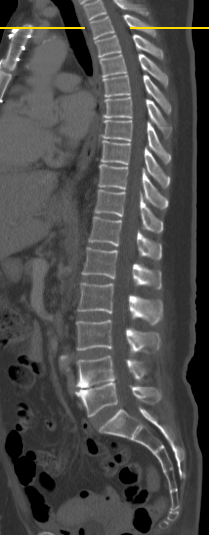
Sagittal CT along the spine; the yellow line, broken over the vertebra, marks the level of the next picture.
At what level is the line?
The line runs through the body of T3.
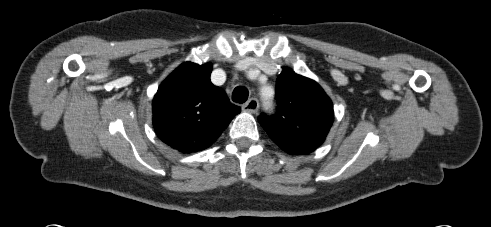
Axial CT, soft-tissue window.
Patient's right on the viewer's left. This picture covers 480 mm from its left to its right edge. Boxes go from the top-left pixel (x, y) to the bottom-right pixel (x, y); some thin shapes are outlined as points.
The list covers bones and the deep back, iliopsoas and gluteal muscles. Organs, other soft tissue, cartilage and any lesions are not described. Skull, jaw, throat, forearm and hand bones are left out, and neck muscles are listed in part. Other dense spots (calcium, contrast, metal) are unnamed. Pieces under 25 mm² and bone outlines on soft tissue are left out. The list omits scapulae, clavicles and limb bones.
| Structure | Location |
|---|---|
| T3 vertebra | (229, 114) to (259, 139) and (240, 148) to (262, 178) |
| part of T4 | (210, 153) to (225, 162) and (227, 145) to (235, 150) and (250, 147) to (259, 150) |
| left 1st rib | (293, 57) to (317, 79) |
| left 2nd rib | (335, 103) to (343, 118) |
| left 3rd rib | (316, 145) to (331, 156) |
| right 1st rib | (187, 45) to (206, 62) |
| right 2nd rib | (147, 82) to (157, 95) |
| right 3rd rib | (144, 123) to (152, 141) |
| right 4th rib | (180, 147) to (218, 161) |
| sternum | (230, 34) to (272, 54) |
| left deep back muscles | (247, 157) to (277, 178) |
| right deep back muscles | (207, 156) to (239, 178) |